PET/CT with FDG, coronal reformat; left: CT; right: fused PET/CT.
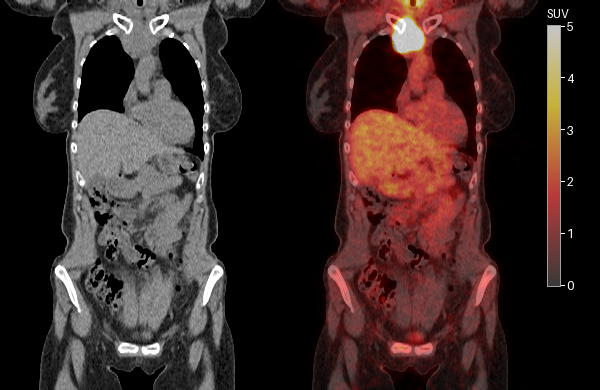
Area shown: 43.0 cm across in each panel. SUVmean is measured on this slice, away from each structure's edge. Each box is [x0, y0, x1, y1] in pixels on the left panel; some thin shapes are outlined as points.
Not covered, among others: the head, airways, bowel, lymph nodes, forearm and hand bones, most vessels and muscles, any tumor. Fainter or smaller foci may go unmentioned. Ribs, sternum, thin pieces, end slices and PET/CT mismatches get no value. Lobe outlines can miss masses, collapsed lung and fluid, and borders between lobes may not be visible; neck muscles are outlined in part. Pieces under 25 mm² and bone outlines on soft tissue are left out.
The plane lies in the front part of the trunk.
| Structure | Location | Uptake |
|---|---|---|
| gallbladder | [88, 172, 106, 186] | SUVmean 1.7, below the liver |
| liver | [77, 111, 181, 183] | SUVmean 2.4 |
| left lower lobe | [198, 154, 202, 158] and [187, 148, 192, 151] | - |
| right middle lobe | [77, 82, 126, 117] | SUVmean 0.4, well below the liver |
| left upper lobe | [160, 39, 202, 153] | SUVmean 0.3, well below the liver |
| right upper lobe | [81, 36, 133, 85] | SUVmean 0.3, well below the liver |
| pancreas | [126, 165, 165, 194] | SUVmean 2.0, below the liver |
| stomach | [156, 154, 181, 173] and [107, 182, 130, 196] | SUVmean 2.1, similar to the liver |
| right thyroid lobe | [135, 9, 138, 12] | - |
| myocardium | outline 168,101 179,101 186,105 190,112 194,122 194,132 189,140 173,140 163,125 161,109 | SUVmean 1.6, below the liver |
| right atrium | [121, 82, 139, 115] | SUVmean 1.4, below the liver |
| left ventricle | [170, 107, 190, 140] | SUVmean 1.4, below the liver |
| right ventricle | [135, 86, 174, 141] | SUVmean 1.8, below the liver |
| aorta | [134, 54, 153, 93] | SUVmean 1.9, below the liver |
| pulmonary artery | [154, 79, 169, 89] | SUVmean 1.3, below the liver |
| left gluteus minimus | [210, 289, 217, 301] | - |
| right gluteus minimus | [60, 283, 67, 306] | - |
| left iliopsoas | [189, 281, 205, 335] | SUVmean 0.7 |
| right iliopsoas | [73, 294, 90, 335] | SUVmean 0.7 |
| left ilium | outline 215,264 219,264 222,273 214,281 208,299 203,305 206,283 | SUVmean 1.5 |
| left pubic bone near the pubic tubercle | [142, 343, 158, 353] | SUVmean 1.7 |
| right ilium | outline 58,264 64,266 71,281 73,291 76,294 78,308 71,301 65,283 55,273 55,268 | SUVmean 1.4 |
| right pubic bone near the pubic tubercle | [118, 343, 137, 353] | SUVmean 2.1 |
| left clavicle | [149, 15, 167, 33] | SUVmean 1.1 |
| right clavicle | [113, 13, 131, 33] | - |
| right ribs | [106, 30, 109, 35] and [90, 41, 95, 46] and [81, 58, 84, 65] and [77, 79, 80, 87] and [74, 101, 76, 110] and [72, 122, 76, 126] and [71, 142, 76, 151] and [77, 171, 83, 185] | - |
| left ribs | [184, 43, 187, 50] and [195, 60, 198, 68] and [201, 82, 204, 89] and [204, 103, 207, 111] and [203, 124, 206, 130] and [204, 142, 208, 151] and [197, 172, 202, 186] | - |
An area of increased uptake lies in the chest, near the midline, next to the right upper lobe and the right clavicle, covering [118, 15, 151, 53]; peak above SUV 5, the top of the scale. A focus of increased uptake lies in the lower neck, near the midline, at [142, 0, 150, 6]; peak above SUV 5, the top of the scale.